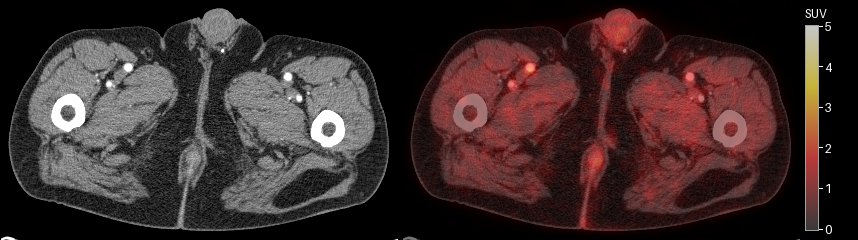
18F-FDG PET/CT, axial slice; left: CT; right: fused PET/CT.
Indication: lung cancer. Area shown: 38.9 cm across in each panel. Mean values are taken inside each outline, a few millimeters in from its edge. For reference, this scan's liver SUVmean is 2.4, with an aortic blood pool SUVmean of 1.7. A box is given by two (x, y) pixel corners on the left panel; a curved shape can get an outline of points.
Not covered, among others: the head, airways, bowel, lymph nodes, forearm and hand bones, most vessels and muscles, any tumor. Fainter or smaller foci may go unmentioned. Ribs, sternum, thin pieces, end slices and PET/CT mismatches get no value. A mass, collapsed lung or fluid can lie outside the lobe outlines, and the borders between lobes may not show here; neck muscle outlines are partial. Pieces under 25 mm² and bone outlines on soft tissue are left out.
Upper thighs.
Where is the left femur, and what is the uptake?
At (311, 110)-(344, 146); SUVmean about 0.9.
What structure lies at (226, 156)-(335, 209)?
Left gluteus maximus, SUVmean about 0.8.
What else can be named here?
Right gluteus maximus: (45, 146)-(141, 199); SUVmean about 0.8
Right femur: (51, 93)-(85, 131); SUVmean about 0.8